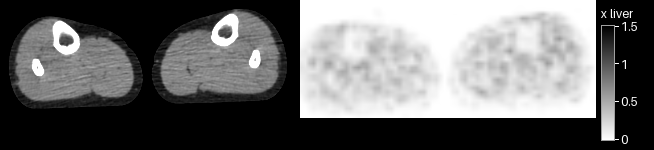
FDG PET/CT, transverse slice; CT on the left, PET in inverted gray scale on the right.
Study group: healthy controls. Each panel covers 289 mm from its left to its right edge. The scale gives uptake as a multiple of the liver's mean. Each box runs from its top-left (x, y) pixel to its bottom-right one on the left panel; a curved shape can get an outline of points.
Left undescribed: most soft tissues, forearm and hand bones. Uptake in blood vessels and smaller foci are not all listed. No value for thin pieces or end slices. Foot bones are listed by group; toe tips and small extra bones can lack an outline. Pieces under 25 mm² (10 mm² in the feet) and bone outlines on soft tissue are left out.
The slice passes through the lower legs.
Left fibula at (249, 50) to (260, 67). Right fibula at (32, 59) to (43, 75). Left tibia (211, 14) to (238, 46): about 0.1 x liver. The right tibia is at (53, 21) to (79, 54), about 0.2 x liver.